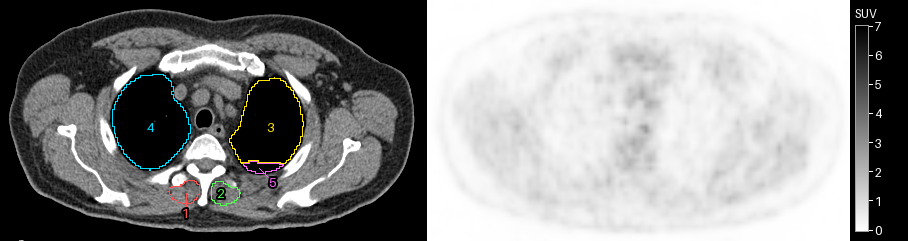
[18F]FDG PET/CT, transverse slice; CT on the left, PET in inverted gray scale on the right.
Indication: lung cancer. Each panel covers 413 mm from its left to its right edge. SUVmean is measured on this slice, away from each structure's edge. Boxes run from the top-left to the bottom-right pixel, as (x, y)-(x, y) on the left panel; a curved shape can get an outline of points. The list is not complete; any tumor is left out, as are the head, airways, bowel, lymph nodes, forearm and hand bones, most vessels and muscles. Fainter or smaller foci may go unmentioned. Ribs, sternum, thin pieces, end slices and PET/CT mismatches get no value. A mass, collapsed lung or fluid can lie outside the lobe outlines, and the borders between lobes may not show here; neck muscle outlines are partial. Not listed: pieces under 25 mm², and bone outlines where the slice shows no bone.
Chest.
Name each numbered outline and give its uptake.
1: right deep back muscles, SUVmean 0.8
2: left deep back muscles, SUVmean 1.0
3: left upper lobe, SUVmean 0.4
4: right upper lobe, SUVmean 0.4
5: left lower lobe
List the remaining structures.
Left scapula: (278, 178)-(323, 206) and (328, 139)-(360, 175); SUVmean 1.2
Right scapula: outline (66, 125) (75, 126) (74, 149) (79, 159) (95, 171) (110, 190) (124, 193) (128, 204) (97, 199) (102, 193) (99, 180) (77, 161) (71, 149) (71, 139) (58, 131) (60, 126); SUVmean 1.2
Vertebrae (parts of two levels): (187, 135)-(223, 159) and (187, 164)-(197, 170) and (214, 166)-(222, 170) and outline (187, 169) (193, 169) (198, 174) (211, 174) (223, 169) (223, 173) (215, 176) (208, 184) (205, 194) (206, 202) (203, 205) (198, 203) (203, 194) (200, 180) (189, 173) and (172, 174)-(185, 185); SUVmean 1.6
Right ribs: (114, 67)-(134, 91) and (101, 120)-(116, 153) and (152, 165)-(180, 182)
Left ribs: (254, 62)-(263, 76) and (287, 74)-(310, 103) and outline (308, 144) (310, 146) (307, 154) (300, 165) (293, 173) (283, 176) (286, 171) (284, 167)